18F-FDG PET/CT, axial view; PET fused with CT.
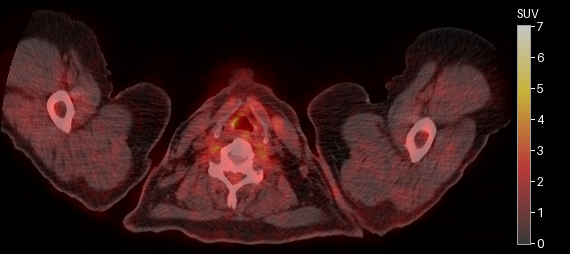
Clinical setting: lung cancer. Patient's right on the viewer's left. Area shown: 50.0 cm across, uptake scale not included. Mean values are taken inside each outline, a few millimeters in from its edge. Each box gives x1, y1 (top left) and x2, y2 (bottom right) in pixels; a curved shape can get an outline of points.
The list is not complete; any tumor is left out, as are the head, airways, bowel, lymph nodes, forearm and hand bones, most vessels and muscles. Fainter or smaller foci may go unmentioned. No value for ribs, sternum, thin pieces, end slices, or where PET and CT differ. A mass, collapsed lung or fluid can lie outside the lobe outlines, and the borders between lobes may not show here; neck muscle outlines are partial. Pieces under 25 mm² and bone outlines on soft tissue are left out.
Middle of the neck.
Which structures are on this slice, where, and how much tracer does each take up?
On this slice:
Left deep back muscles (part): x1=243 y1=192 x2=254 y2=206
Left humerus: x1=406 y1=117 x2=435 y2=162; SUVmean about 1.6
Right humerus: x1=47 y1=90 x2=73 y2=132; SUVmean about 1.6
Cervical vertebrae (parts of two levels): x1=232 y1=139 x2=245 y2=155 and outline 243,141 250,145 253,153 251,169 254,172 262,170 262,178 238,186 232,208 228,204 231,192 228,185 217,175 209,174 209,162 219,165 223,155 221,149 229,144 233,146 225,154 234,164 247,161 249,155 243,151
There is a focus of increased uptake in the middle of the neck, near the midline, in front of the spine (peak SUV 4.1 in this picture), at x1=232 y1=118 x2=236 y2=125.